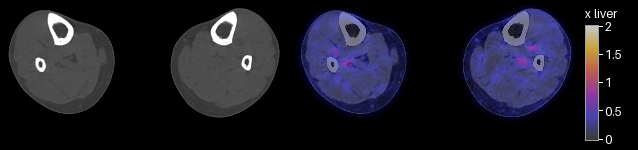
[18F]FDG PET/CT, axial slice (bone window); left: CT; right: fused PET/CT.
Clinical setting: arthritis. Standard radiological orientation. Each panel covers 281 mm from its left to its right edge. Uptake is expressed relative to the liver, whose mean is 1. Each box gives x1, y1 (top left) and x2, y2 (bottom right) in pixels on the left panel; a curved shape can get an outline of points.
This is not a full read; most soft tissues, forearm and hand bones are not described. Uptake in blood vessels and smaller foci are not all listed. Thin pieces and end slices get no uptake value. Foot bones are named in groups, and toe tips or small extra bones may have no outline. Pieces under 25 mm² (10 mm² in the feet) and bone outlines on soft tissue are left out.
The slice passes through the lower legs.
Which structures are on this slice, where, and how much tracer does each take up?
On this slice:
Left fibula: x1=242 y1=54 x2=252 y2=70
Right fibula: x1=34 y1=56 x2=46 y2=72
Left tibia: x1=211 y1=11 x2=238 y2=46; mean uptake 0.1 times the liver's
Right tibia: x1=47 y1=11 x2=73 y2=46; mean uptake 0.1 times the liver's